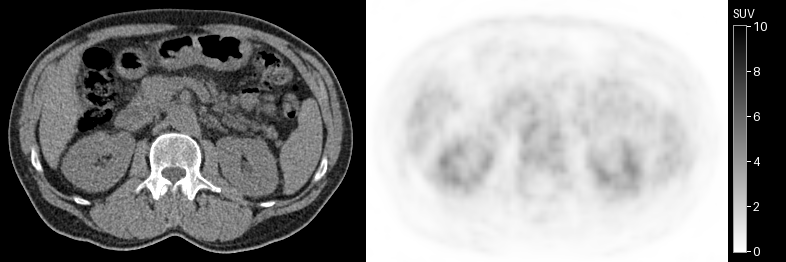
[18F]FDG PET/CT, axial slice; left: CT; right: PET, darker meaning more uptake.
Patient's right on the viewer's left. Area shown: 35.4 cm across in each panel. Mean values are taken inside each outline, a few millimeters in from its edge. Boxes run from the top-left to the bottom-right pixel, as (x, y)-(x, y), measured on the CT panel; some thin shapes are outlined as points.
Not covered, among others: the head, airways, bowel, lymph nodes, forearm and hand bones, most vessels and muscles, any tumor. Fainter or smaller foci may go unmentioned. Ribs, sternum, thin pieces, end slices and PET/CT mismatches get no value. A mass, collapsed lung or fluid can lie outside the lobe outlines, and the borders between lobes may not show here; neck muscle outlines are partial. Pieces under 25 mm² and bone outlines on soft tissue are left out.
Abdominal level.
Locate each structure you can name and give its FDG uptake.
Structures:
Left adrenal: (208, 116)-(226, 130)
Left kidney: (219, 138)-(276, 195); mean SUV 2.8
Right kidney: (62, 131)-(133, 190); mean SUV 2.8
Liver: (39, 53)-(82, 167); mean SUV 1.7
Pancreas: (136, 76)-(184, 106) and (224, 114)-(249, 127) and (251, 124)-(275, 137) and (208, 82)-(216, 100); mean SUV 1.7
Spleen: (281, 99)-(321, 193); mean SUV 1.7
Stomach with its contents: (117, 34)-(249, 77); mean SUV 0.5
Aorta: (168, 105)-(196, 129); mean SUV 2.0
IVC: (136, 108)-(153, 124)
Portal or splenic vein: (194, 85)-(206, 100)
Left paraspinal muscles: (180, 193)-(247, 237); mean SUV 0.6
Right paraspinal muscles: (94, 194)-(169, 235); mean SUV 0.5
Left psoas muscle: (204, 144)-(216, 177); mean SUV 0.8
Right psoas muscle: (131, 144)-(146, 175); mean SUV 0.8
Vertebra: (136, 133)-(219, 200); mean SUV 2.4
Right ribs: (31, 148)-(41, 169) and (74, 198)-(89, 203)
Left ribs: (316, 158)-(326, 178) and (262, 202)-(273, 206)
On PET there is increased uptake at (260, 161)-(269, 174), in or next to the left kidney (SUV up to 4.4 here). Increased uptake in or close to the right kidney lies at (75, 158)-(81, 166); SUV up to 4.5 here.